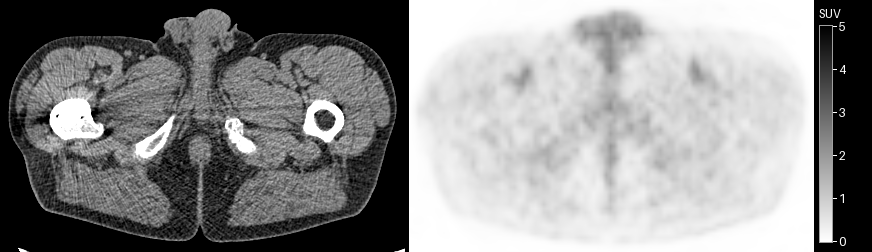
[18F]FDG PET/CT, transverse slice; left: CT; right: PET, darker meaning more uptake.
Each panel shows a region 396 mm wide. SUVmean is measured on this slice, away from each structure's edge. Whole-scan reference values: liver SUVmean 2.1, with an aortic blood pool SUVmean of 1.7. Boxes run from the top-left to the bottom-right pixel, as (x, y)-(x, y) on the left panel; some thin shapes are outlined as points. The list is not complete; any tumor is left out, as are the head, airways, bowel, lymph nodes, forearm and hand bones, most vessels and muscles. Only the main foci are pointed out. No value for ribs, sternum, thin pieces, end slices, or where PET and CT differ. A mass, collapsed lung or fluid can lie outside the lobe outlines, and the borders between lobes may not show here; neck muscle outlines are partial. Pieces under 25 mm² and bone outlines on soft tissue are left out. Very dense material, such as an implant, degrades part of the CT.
The slice passes through the pelvis.
Anatomy and uptake:
Left gluteus maximus: (233, 164)-(342, 225); SUVmean about 0.7
Right gluteus maximus: (58, 160)-(168, 222); SUVmean about 0.7
Left ischium: (226, 117)-(255, 154)
Right inferior pubic (ischiopubic) ramus and ischium: outline (173, 115) (165, 143) (157, 152) (146, 159) (136, 156) (136, 144) (151, 137); SUVmean about 1.1
Left femur: (303, 100)-(343, 141); SUVmean about 0.6
Right femur: (50, 97)-(102, 139); SUVmean about 0.7